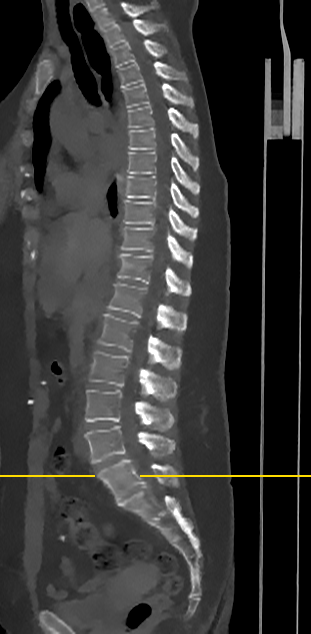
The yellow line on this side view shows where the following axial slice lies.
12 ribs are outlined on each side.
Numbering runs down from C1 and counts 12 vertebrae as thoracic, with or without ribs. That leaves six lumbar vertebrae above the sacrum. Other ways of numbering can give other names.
The line runs through the body of L6.
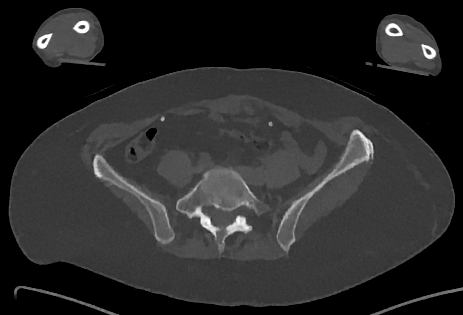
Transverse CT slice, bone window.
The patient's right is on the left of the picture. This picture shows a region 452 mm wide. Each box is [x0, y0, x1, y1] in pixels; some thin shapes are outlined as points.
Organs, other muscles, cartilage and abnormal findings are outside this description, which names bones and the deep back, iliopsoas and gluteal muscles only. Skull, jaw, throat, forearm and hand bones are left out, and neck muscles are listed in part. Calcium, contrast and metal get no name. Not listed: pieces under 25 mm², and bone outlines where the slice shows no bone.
Anatomy:
- L6: [180, 168, 261, 249]
- Left iliac bone: outline 353,126 361,127 372,138 372,157 328,181 306,202 296,219 295,241 284,254 277,244 277,230 282,218 296,199 310,192 333,171 344,155
- Right iliac bone: outline 95,150 101,152 122,178 161,202 174,232 171,243 162,246 156,241 152,216 134,194 93,174 90,159
- Sacrum: [173, 198, 181, 212]
- Left paraspinal muscles: [229, 233, 277, 259]
- Right paraspinal muscles: [173, 227, 216, 256]
- Left gluteus medius: outline 358,165 365,167 365,175 357,189 308,230 298,232 298,222 307,203 329,183
- Right gluteus medius: outline 109,187 125,191 134,197 148,214 148,226 116,198
- Left psoas muscle: [263, 153, 297, 186]
- Left iliacus muscle: [290, 176, 322, 199]
- Right psoas muscle: [158, 151, 192, 184]
- Right iliacus muscle: [141, 187, 154, 195]